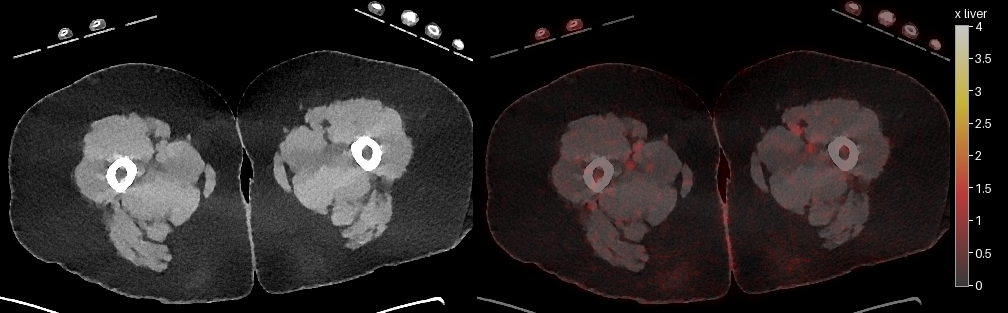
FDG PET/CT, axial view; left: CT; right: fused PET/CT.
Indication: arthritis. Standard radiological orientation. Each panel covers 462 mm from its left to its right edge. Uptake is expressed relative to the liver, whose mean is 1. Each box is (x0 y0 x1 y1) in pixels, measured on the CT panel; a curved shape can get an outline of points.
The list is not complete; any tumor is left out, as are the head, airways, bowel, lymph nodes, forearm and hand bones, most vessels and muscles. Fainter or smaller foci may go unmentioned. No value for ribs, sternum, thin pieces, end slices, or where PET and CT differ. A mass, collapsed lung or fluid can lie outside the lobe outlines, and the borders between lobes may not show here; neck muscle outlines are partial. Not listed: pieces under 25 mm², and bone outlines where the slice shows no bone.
Upper thighs.
| Structure | Location |
|---|---|
| left gluteus maximus | (352 195 389 242) |
| right gluteus maximus | (108 215 164 265) |
| left femur | (352 134 382 170) |
| right femur | (107 155 136 191) |